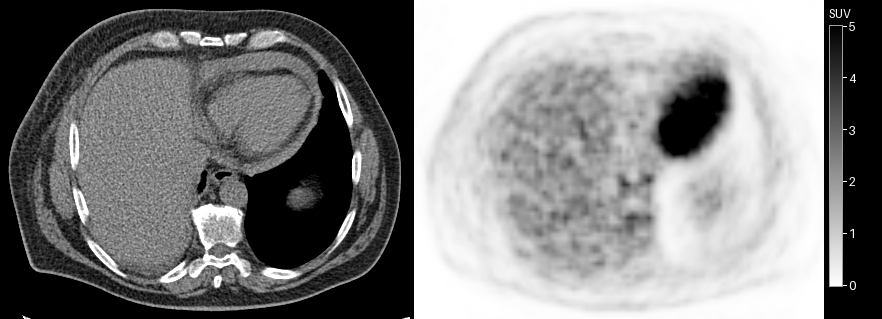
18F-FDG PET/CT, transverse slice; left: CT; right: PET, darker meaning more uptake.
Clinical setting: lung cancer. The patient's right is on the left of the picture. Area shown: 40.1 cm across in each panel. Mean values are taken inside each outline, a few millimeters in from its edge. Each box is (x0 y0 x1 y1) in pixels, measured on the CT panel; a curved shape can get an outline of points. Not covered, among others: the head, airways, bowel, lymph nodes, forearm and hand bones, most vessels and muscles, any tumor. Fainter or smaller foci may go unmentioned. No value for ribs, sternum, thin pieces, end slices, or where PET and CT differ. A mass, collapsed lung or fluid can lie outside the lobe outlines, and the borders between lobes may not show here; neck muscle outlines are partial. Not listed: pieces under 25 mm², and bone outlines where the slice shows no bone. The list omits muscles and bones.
Lower chest and upper abdomen.
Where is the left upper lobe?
At (317 71 344 126).
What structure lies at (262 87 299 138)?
Left ventricle, above SUV 5, the top of the scale.
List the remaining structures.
Inferior vena cava: (186 140 209 173); SUVmean 1.7
Right lower lobe: (199 171 205 190)
Aorta: (219 179 247 207); SUVmean 1.7
Right ventricle: (206 76 282 132); SUVmean 1.7
Left lower lobe: (245 124 350 267); SUVmean 0.5
Liver: (80 59 196 264); SUVmean 2.0
Myocardium: (236 77 310 159); above SUV 5, the top of the scale
Focal uptake in the chest, near the midline, next to the right lower lobe, at (207 176 210 194): peak SUV 4.0 in this picture.